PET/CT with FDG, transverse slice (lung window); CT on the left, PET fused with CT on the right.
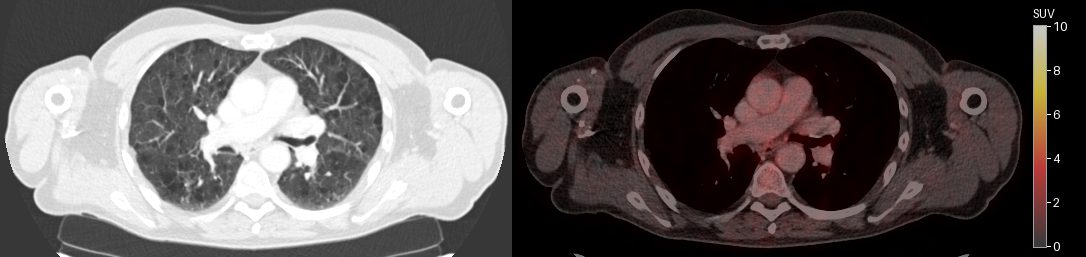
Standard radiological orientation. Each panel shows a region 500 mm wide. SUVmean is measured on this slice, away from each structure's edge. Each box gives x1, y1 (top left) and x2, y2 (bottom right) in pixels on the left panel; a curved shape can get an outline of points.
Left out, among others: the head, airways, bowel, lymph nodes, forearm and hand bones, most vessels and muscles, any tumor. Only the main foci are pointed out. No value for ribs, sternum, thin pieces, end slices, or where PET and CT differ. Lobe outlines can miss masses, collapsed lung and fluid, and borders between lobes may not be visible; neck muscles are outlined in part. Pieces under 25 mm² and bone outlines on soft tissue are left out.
Thoracic level.
| Structure | Location | Uptake |
|---|---|---|
| left lower lobe | x1=277 y1=149 x2=368 y2=210 | SUVmean 0.3 |
| right lower lobe | x1=135 y1=151 x2=242 y2=211 | SUVmean 0.3 |
| right middle lobe | x1=129 y1=111 x2=188 y2=154 | SUVmean 0.2 |
| left upper lobe | x1=261 y1=38 x2=382 y2=162 | SUVmean 0.2 |
| right upper lobe | x1=129 y1=38 x2=257 y2=154 | SUVmean 0.2 |
| aorta | x1=231 y1=78 x2=265 y2=108 and x1=260 y1=143 x2=290 y2=171 | SUVmean 1.2 |
| pulmonary artery | x1=212 y1=77 x2=296 y2=140 and x1=304 y1=149 x2=314 y2=160 | SUVmean 1.3 |
| left deep back muscles | x1=261 y1=214 x2=299 y2=233 | SUVmean 0.7 |
| right deep back muscles | x1=217 y1=214 x2=250 y2=233 | SUVmean 0.7 |
| left humerus | x1=444 y1=87 x2=470 y2=114 | SUVmean 0.4 |
| right humerus | x1=45 y1=85 x2=71 y2=112 | SUVmean 0.4 |
| left scapula | outline 397,181 405,184 405,188 400,194 383,201 362,220 353,220 353,217 363,216 372,209 | - |
| right scapula | outline 114,192 121,193 131,207 139,215 151,221 153,225 149,226 133,211 117,205 111,197 | - |
| sternum | x1=241 y1=34 x2=272 y2=48 | - |
| vertebrae (parts of three levels) | x1=237 y1=163 x2=271 y2=196 and x1=237 y1=203 x2=251 y2=214 and x1=248 y1=205 x2=273 y2=219 and x1=252 y1=223 x2=259 y2=233 | SUVmean 1.4 |
| right ribs | x1=138 y1=51 x2=162 y2=77 and x1=120 y1=105 x2=126 y2=128 and x1=123 y1=151 x2=133 y2=176 and x1=141 y1=186 x2=162 y2=211 and x1=196 y1=189 x2=235 y2=219 | - |
| left ribs | x1=363 y1=63 x2=379 y2=82 and x1=383 y1=98 x2=391 y2=116 and x1=383 y1=132 x2=391 y2=151 and x1=368 y1=163 x2=379 y2=187 and outline 273,190 283,203 296,209 323,211 345,205 347,208 327,217 299,218 272,199 | - |